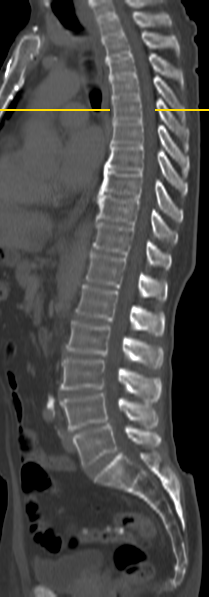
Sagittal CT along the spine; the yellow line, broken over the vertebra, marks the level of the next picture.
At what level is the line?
The line crosses the T6 vertebral body.
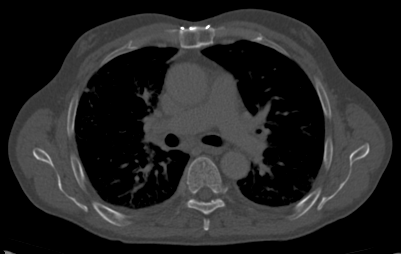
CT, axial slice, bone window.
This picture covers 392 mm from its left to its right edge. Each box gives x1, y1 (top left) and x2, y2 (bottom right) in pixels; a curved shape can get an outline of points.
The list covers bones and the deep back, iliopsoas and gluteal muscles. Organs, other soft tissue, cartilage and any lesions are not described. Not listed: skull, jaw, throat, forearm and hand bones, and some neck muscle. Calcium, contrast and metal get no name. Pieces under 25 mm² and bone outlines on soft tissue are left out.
Labeled structures:
Part of T5: x1=204 y1=218 x2=209 y2=229
T6 vertebra: x1=187 y1=157 x2=221 y2=194 and x1=184 y1=200 x2=224 y2=213
Left 3rd rib: x1=253 y1=33 x2=288 y2=55
Left 4th rib: x1=317 y1=79 x2=331 y2=118
Left 5th rib: x1=324 y1=139 x2=331 y2=169
Left 6th rib: outline 318,189 320,189 319,195 313,205 299,217 289,218 290,215 294,214 297,204
Right 3rd rib: x1=101 y1=41 x2=136 y2=65
Right 4th rib: x1=67 y1=96 x2=77 y2=137
Right 5th rib: x1=70 y1=155 x2=85 y2=189
Right 6th rib: x1=93 y1=203 x2=129 y2=225
Sternum: x1=178 y1=25 x2=214 y2=48
Left scapula: outline 364,144 367,144 369,148 367,154 353,162 350,174 342,187 318,208 321,199 331,195 347,177 350,168 350,154
Right scapula: outline 35,148 40,148 48,154 58,174 63,190 69,196 83,204 86,207 86,210 76,204 59,188 55,170 48,163 39,160 34,156 33,150
Left deep back muscles: x1=212 y1=210 x2=248 y2=231
Right deep back muscles: x1=166 y1=210 x2=200 y2=231